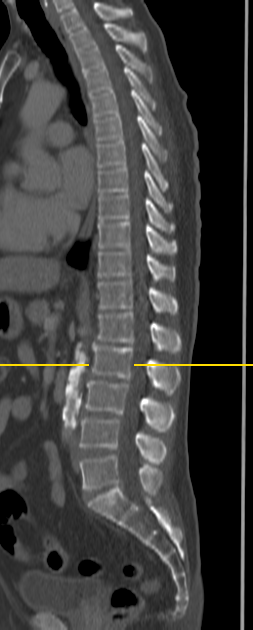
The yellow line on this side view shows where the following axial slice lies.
Level: L2.
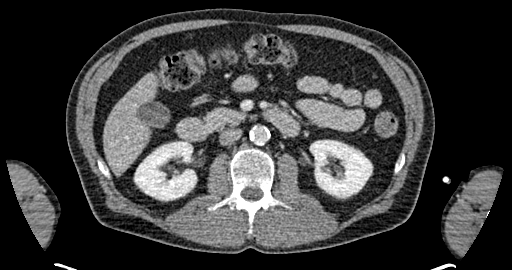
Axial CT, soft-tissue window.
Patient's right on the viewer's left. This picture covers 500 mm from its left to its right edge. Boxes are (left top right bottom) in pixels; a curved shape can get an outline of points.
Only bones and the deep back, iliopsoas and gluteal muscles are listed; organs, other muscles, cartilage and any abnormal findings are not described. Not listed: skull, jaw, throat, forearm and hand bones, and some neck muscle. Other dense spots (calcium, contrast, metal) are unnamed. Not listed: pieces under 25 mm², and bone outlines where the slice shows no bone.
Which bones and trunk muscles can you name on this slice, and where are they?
Structures:
L2: (212 149 282 223)
Left rib 11: (395 155 404 171)
Right rib 11: (98 161 108 174)
Left paraspinal muscles: (257 206 333 245)
Right paraspinal muscles: (171 210 245 243)
Left psoas muscle: (277 155 297 196)
Right psoas muscle: (208 156 227 196)